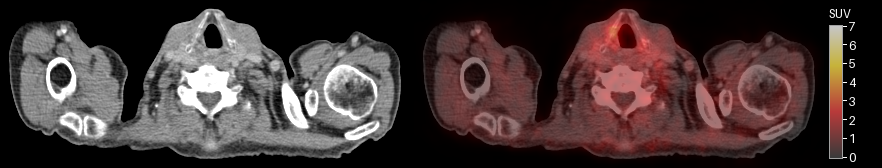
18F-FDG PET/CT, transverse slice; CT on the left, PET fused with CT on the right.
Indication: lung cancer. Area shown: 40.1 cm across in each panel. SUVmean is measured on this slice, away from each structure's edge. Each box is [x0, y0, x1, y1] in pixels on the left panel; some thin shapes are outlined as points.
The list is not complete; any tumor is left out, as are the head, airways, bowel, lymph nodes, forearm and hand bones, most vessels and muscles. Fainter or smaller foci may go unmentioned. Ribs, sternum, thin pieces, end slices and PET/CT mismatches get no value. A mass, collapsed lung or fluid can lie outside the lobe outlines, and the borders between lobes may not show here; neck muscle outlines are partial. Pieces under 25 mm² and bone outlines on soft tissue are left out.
The slice passes through the lower neck.
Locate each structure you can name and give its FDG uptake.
Anatomy and uptake:
Left thyroid lobe: [234, 46, 242, 64]
Left deep back muscles (part): [218, 110, 245, 138]; SUVmean 1.1
Right deep back muscles (part): [170, 106, 202, 136]; SUVmean 1.0
Left clavicle: [282, 82, 309, 128]; SUVmean 1.1
Right clavicle: [83, 116, 106, 135]; SUVmean 0.8
Left humerus: [324, 65, 376, 120]; SUVmean 0.8
Right humerus: [46, 57, 75, 101]; SUVmean 0.4
Left scapula: [346, 122, 377, 140] and [305, 91, 317, 121]; SUVmean 0.8
Right scapula: [59, 113, 82, 133]; SUVmean 0.7
Vertebrae (parts of two levels): [182, 65, 232, 81] and outline 224,77 227,88 240,85 242,89 236,94 236,102 223,105 211,119 196,105 183,102 178,93 178,86 194,89 189,79 208,88; SUVmean 1.5
Focal uptake in the lower neck, near the midline, in front of the spine, at [194, 25, 205, 39]: peak SUV 3.2 in this picture.